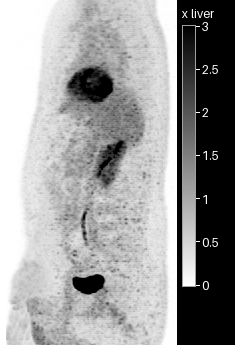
FDG PET maximum intensity projection (MIP), seen from the left side, shoulders to thighs, in inverted gray scale.
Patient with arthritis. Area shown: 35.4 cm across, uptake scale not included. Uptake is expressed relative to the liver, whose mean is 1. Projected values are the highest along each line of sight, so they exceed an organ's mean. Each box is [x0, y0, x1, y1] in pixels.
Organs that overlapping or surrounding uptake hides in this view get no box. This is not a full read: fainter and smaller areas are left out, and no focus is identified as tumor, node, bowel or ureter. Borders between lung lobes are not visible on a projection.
Heart, [60, 56, 116, 107], peak above 3 times the liver's mean, the top of the scale. The liver is at [56, 77, 143, 157], projected value about 1.4 x the liver's mean. The urinary bladder is at [70, 273, 106, 295], peak above 3 times the liver's mean, the top of the scale. The kidney region is at [80, 137, 130, 196], peak above 3 times the liver's mean, the top of the scale.
Further areas of uptake project over the abdomen or pelvis at [80, 210, 87, 240]; peak above 3 times the liver's mean, the top of the scale.